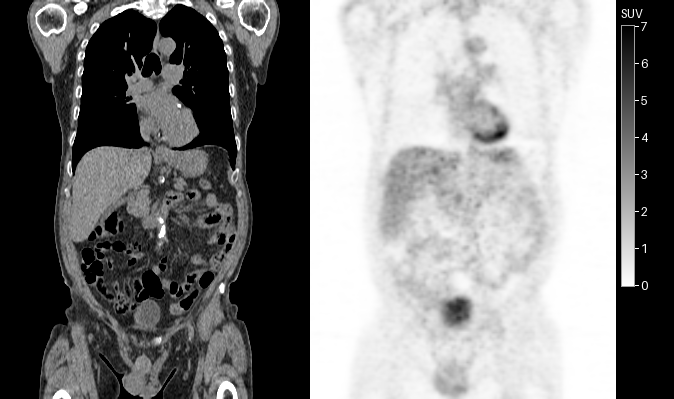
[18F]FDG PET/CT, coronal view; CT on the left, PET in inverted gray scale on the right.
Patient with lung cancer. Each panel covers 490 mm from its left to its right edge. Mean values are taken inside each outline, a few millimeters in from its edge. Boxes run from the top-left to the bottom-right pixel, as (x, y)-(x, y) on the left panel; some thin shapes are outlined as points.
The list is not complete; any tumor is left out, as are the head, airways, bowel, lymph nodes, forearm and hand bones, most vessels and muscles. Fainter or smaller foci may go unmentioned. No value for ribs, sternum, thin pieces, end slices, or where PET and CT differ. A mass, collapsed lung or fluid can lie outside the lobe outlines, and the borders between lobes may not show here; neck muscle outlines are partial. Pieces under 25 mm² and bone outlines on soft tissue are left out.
The plane lies in the middle of the trunk.
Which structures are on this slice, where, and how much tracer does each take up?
| Structure | Location | Uptake |
|---|---|---|
| urinary bladder | (135, 302)-(159, 329) | peak SUV 6.0 in this picture |
| gallbladder | (109, 199)-(122, 209) | - |
| liver | (68, 146)-(150, 241) | SUVmean 2.4 |
| left lower lobe | outline (224, 103) (228, 103) (232, 136) (236, 144) (234, 168) (231, 164) (230, 152) (218, 143) (201, 143) (186, 149) (179, 149) (200, 136) (209, 116) (216, 107) | SUVmean 0.5 |
| right lower lobe | (71, 114)-(140, 171) | SUVmean 0.3 |
| right middle lobe | (78, 88)-(135, 125) | SUVmean 0.5 |
| left upper lobe | (160, 6)-(229, 130) | SUVmean 0.4 |
| right upper lobe | (82, 11)-(154, 93) | SUVmean 0.4 |
| pancreas | (127, 187)-(149, 216) and (174, 178)-(185, 190) | SUVmean 1.8 |
| stomach | (162, 148)-(206, 175) | SUVmean 2.2 |
| myocardium | outline (181, 109) (189, 109) (193, 112) (198, 120) (200, 132) (189, 143) (173, 145) (163, 138) (162, 133) (164, 131) (172, 139) (185, 139) (192, 132) (190, 120) (180, 111) | SUVmean 3.6 |
| left atrium | (141, 90)-(178, 130) | SUVmean 2.3 |
| right atrium | (137, 116)-(154, 134) | SUVmean 1.4 |
| left ventricle | (165, 112)-(191, 138) | SUVmean 2.9 |
| aorta | (160, 39)-(175, 53) and (157, 219)-(163, 239) | SUVmean 2.1 |
| left external iliac or femoral artery | (188, 322)-(192, 336) | - |
| inferior vena cava | (135, 144)-(147, 166) and (140, 133)-(149, 141) | - |
| pulmonary artery | (129, 77)-(153, 93) and (162, 67)-(176, 78) | SUVmean 2.0 |
| left iliopsoas | (200, 298)-(215, 338) | SUVmean 0.7 |
| left ilium | (219, 285)-(223, 291) | - |
| right clavicle | (72, 0)-(81, 1) | - |
| left femur | (216, 380)-(236, 398) | SUVmean 0.3 |
| right femur | (52, 390)-(69, 398) | SUVmean 0.3 |
| left humerus | (237, 0)-(269, 36) | SUVmean 0.5 |
| right humerus | (35, 2)-(65, 36) | SUVmean 0.5 |
| left scapula | (217, 0)-(233, 8) | SUVmean 0.9 |
| right scapula | (74, 0)-(86, 14) | SUVmean 1.0 |
| vertebra | (143, 0)-(164, 14) | SUVmean 1.8 |
| right ribs | outline (138, 0) (141, 4) (140, 10) (136, 6) (127, 6) (121, 12) (111, 16) (111, 13) (115, 7) (132, 4) and (90, 24)-(97, 33) and (82, 39)-(87, 48) and (78, 52)-(83, 61) and (78, 67)-(83, 76) and (76, 86)-(81, 98) and (74, 107)-(78, 119) and (69, 131)-(75, 145) and (68, 161)-(71, 175) | - |
| left ribs | (171, 0)-(191, 6) and (207, 13)-(215, 23) and (219, 32)-(225, 40) and (224, 45)-(230, 53) and (227, 62)-(232, 72) and (229, 84)-(232, 96) and (231, 107)-(234, 121) and (235, 137)-(239, 149) and (231, 169)-(237, 179) | - |